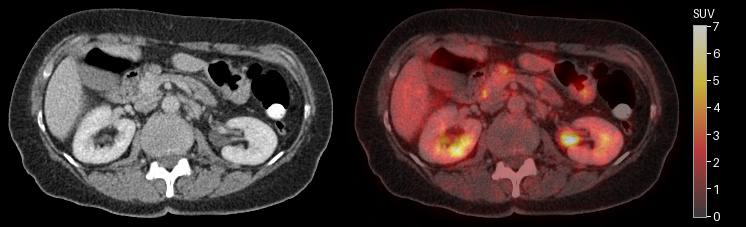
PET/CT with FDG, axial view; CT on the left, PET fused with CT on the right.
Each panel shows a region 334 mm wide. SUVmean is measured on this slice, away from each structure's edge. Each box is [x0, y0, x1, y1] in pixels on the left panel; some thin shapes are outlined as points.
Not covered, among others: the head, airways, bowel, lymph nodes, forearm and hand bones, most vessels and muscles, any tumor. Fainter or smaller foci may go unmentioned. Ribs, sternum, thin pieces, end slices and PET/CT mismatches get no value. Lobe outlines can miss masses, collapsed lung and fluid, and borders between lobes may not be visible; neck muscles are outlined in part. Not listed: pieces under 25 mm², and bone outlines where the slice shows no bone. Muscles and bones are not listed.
Abdominal level.
[{"structure": "gallbladder", "location": "[81, 64, 116, 88]"}, {"structure": "left kidney", "location": "[221, 116, 276, 165]", "uptake": "mean SUV 2.6, above the liver"}, {"structure": "right kidney", "location": "[72, 106, 134, 163]", "uptake": "mean SUV 2.6, above the liver"}, {"structure": "liver", "location": "[44, 56, 82, 138] and [172, 53, 205, 71] and [101, 46, 140, 60]", "uptake": "mean SUV 2.0"}, {"structure": "pancreas", "location": "outline 146,73 190,76 207,87 216,103 209,105 192,97 192,90 183,81 160,83 146,80 142,82 143,91 156,91 151,95 138,95 135,89", "uptake": "mean SUV 1.6, below the liver"}, {"structure": "stomach with its contents", "location": "[204, 59, 248, 97]", "uptake": "mean SUV 1.4, below the liver"}, {"structure": "aorta", "location": "[161, 95, 179, 112]", "uptake": "mean SUV 1.3, below the liver"}, {"structure": "IVC", "location": "[134, 98, 154, 111]"}, {"structure": "portal or splenic vein", "location": "[143, 81, 159, 91] and [175, 82, 190, 91]"}]
Increased uptake in or close to the left kidney lies at [215, 133, 232, 146]; peak above the display maximum of SUV 7. Increased uptake in or close to the right kidney lies at [103, 137, 123, 155]; SUV up to 6.3 here.